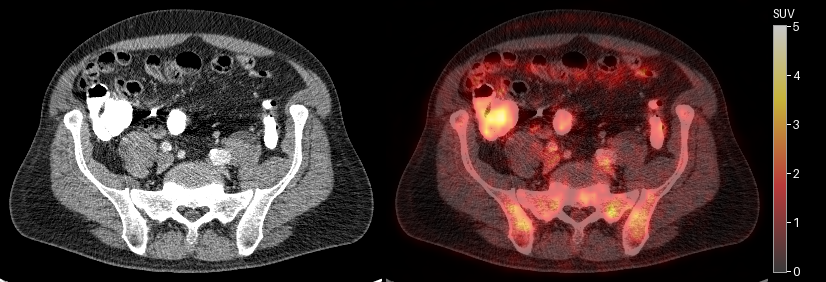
PET/CT with FDG, transverse slice; left: CT; right: fused PET/CT.
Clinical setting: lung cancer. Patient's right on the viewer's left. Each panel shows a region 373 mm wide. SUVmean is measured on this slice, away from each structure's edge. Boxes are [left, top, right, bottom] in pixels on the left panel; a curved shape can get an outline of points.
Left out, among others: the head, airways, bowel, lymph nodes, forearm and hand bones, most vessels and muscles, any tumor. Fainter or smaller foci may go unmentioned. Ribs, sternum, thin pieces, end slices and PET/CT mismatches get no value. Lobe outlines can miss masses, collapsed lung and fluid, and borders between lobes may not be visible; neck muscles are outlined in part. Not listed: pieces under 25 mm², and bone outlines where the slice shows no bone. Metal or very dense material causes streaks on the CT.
Pelvis.
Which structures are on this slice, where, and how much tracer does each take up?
| Structure | Location | Uptake |
|---|---|---|
| left iliac artery | [211, 149, 230, 161] | - |
| right iliac artery | [160, 141, 170, 151] | - |
| left iliac vein | [213, 159, 227, 174] | - |
| right iliac vein | [156, 152, 172, 169] | - |
| left paraspinal muscles | [197, 227, 232, 258] | mean SUV 0.5 |
| right paraspinal muscles | [150, 226, 186, 257] | mean SUV 0.7 |
| left gluteus maximus | [265, 227, 293, 245] | - |
| right gluteus maximus | [87, 227, 121, 246] | - |
| left gluteus medius | [268, 127, 332, 228] | mean SUV 0.6 |
| right gluteus medius | [50, 147, 121, 229] | mean SUV 0.5 |
| right gluteus minimus | [65, 132, 75, 169] | - |
| left iliopsoas muscle | [227, 116, 295, 186] | mean SUV 0.7 |
| right psoas muscle | [120, 133, 155, 174] | mean SUV 0.8 |
| right iliacus muscle | outline 85,139 90,142 93,158 97,162 111,172 129,176 130,183 116,186 97,177 83,154 | mean SUV 0.5 |
| left iliac bone | outline 293,104 303,105 307,110 301,132 300,166 270,201 261,224 263,235 253,251 247,255 239,254 237,224 253,200 256,189 270,189 287,174 293,163 296,146 294,119 290,112 | mean SUV 2.0 |
| right iliac bone | outline 76,109 81,112 79,140 82,155 90,171 111,189 129,190 133,206 146,221 147,241 143,254 131,251 122,237 124,224 113,202 80,171 73,133 63,121 68,112 | mean SUV 1.9 |
| sacrum | [131, 182, 252, 239] | mean SUV 1.9 |
Further areas of uptake in the abdomen or pelvis: [111, 113, 117, 120]; SUV up to 4.3 here.